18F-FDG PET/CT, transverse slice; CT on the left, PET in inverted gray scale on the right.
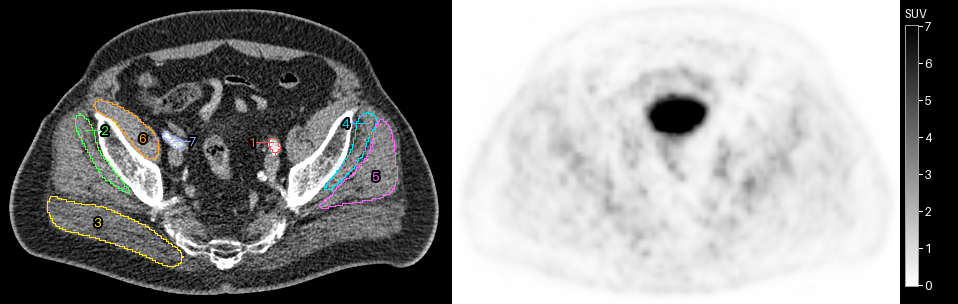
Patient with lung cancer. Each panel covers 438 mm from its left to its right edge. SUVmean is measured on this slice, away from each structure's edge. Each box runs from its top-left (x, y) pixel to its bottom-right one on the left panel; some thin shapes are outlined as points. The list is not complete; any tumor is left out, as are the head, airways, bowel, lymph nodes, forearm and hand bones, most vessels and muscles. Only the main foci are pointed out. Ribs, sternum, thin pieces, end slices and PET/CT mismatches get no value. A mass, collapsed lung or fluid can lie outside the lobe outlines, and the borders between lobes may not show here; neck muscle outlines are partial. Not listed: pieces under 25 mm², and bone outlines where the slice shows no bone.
Pelvis.
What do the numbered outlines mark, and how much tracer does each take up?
1: left iliac artery
2: right gluteus minimus, SUVmean 0.8
3: right gluteus maximus, SUVmean 0.6
4: left gluteus minimus, SUVmean 0.7
5: left gluteus medius, SUVmean 0.8
6: right iliopsoas, SUVmean 0.8
7: right external iliac artery
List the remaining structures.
Left external iliac vein: (264, 153) to (278, 172)
Right iliac vein: (169, 149) to (181, 165)
Left gluteus maximus: (267, 204) to (398, 265); SUVmean 0.6
Right gluteus medius: (55, 121) to (106, 197); SUVmean 0.9
Left iliopsoas: (286, 98) to (351, 160); SUVmean 0.8
Left ilium: (286, 109) to (355, 210) and (279, 223) to (284, 234); SUVmean 1.6
Right ilium: (94, 112) to (164, 210) and (165, 224) to (172, 234); SUVmean 1.5
Sacrum: outline (274, 226) (278, 226) (278, 234) (265, 251) (246, 251) (230, 268) (219, 268) (207, 254) (188, 254) (176, 243) (179, 232) (196, 246) (206, 246) (213, 240) (238, 241) (250, 246) (264, 240); SUVmean 0.7
There is increased uptake at (196, 95) to (254, 136) (peak above SUV 7, the top of the scale).